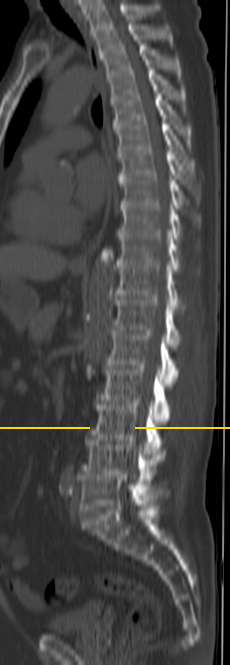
The yellow line on this side view shows where the following axial slice lies.
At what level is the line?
The line runs through the body of L3.
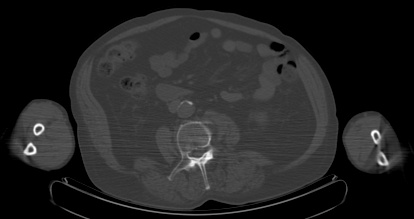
Axial CT, bone window.
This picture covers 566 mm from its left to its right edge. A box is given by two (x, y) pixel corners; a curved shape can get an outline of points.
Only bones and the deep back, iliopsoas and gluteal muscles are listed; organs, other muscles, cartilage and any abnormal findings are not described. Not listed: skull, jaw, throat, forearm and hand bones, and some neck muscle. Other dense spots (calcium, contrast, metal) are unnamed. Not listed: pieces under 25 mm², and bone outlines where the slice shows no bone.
Anatomy:
L3: (168, 122)-(214, 189)
Left paraspinal muscles: (210, 157)-(260, 191)
Right paraspinal muscles: (145, 173)-(202, 199)
Left psoas muscle: (212, 114)-(238, 144)
Right psoas muscle: (157, 128)-(175, 160)